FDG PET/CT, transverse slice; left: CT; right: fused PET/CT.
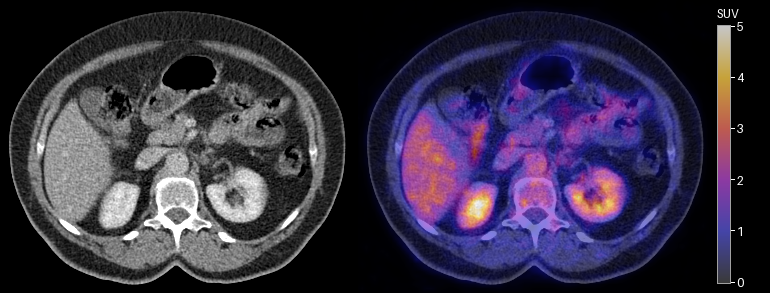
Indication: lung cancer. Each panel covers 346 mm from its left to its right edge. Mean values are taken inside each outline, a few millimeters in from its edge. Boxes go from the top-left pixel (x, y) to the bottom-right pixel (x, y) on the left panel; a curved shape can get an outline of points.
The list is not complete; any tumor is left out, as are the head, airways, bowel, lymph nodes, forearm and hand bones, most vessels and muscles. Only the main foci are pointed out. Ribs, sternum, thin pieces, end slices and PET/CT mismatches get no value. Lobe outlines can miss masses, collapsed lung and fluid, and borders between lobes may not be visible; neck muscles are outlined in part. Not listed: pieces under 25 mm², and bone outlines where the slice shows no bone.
Abdomen.
The left adrenal gland is at (200, 155) to (208, 163). The gallbladder is at (80, 90) to (100, 118), SUVmean about 0.9. Left kidney (206, 167) to (265, 221): SUVmean about 2.9. Right kidney, (98, 181) to (139, 228), SUVmean about 3.5. Liver, (44, 101) to (111, 220), SUVmean about 2.3. Pancreas, (161, 112) to (186, 143), SUVmean about 1.5. Stomach, (141, 55) to (219, 121), SUVmean about 0.8. Aorta, (166, 152) to (188, 174), SUVmean about 2.2. Inferior vena cava, (137, 147) to (160, 167), SUVmean about 1.7. Left deep back muscles (183, 230) to (246, 268): SUVmean about 0.8. Right deep back muscles (106, 232) to (171, 264): SUVmean about 0.8. The vertebra is at (144, 178) to (210, 246), SUVmean about 2.1. The right ribs are at (38, 144) to (42, 152) and (60, 219) to (79, 234) and (123, 232) to (137, 238). The left ribs are at (311, 148) to (316, 160) and (281, 208) to (299, 228) and (220, 233) to (236, 241).
Increased uptake in or close to the right kidney lies at (111, 198) to (129, 218); peak over SUV 5, where the scale ends.